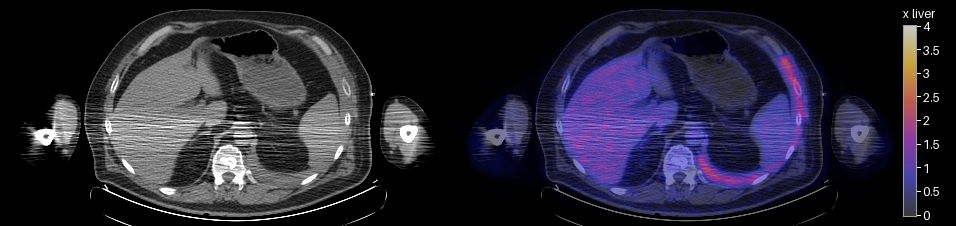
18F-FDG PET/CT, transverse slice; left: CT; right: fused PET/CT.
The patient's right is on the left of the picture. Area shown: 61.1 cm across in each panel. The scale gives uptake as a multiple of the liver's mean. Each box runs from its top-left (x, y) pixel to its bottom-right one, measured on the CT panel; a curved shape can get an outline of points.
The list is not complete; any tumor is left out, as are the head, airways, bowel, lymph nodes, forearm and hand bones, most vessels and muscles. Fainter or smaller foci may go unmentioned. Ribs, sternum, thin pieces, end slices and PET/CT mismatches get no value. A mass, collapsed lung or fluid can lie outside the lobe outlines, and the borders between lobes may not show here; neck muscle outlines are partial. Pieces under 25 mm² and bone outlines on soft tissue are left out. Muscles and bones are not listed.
Abdominal level.
[{"structure": "right adrenal gland", "location": "(198, 128) to (211, 135)"}, {"structure": "liver", "location": "(111, 37) to (226, 183)", "uptake": "mean uptake on this slice 1.1 times the whole liver's mean"}, {"structure": "spleen", "location": "(299, 94) to (341, 167)", "uptake": "mean uptake 0.8 times the liver's"}, {"structure": "stomach", "location": "(198, 29) to (306, 110)", "uptake": "mean uptake 0.1 times the liver's"}, {"structure": "aorta", "location": "(234, 127) to (252, 144)", "uptake": "mean uptake 0.9 times the liver's"}, {"structure": "inferior vena cava", "location": "(205, 117) to (220, 126)"}, {"structure": "portal and splenic vein", "location": "(188, 101) to (204, 111)"}]